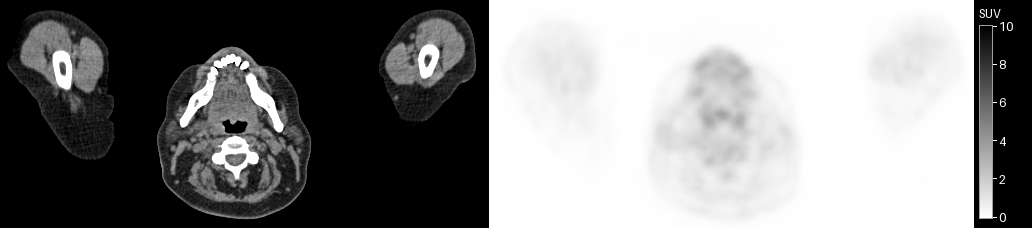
[18F]FDG PET/CT, axial view; left: CT; right: PET, darker meaning more uptake.
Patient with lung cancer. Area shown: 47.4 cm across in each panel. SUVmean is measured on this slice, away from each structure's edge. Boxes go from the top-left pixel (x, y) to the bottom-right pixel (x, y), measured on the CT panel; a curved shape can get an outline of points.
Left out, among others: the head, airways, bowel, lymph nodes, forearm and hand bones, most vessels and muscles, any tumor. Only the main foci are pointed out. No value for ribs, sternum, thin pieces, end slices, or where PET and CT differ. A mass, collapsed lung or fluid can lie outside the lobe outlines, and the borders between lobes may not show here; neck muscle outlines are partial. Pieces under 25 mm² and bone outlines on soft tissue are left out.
Level of the upper cervical spine.
| Structure | Location | Uptake |
|---|---|---|
| left humerus | (418, 42) to (438, 78) | SUVmean 0.9 |
| right humerus | (53, 50) to (71, 89) | SUVmean 0.9 |
| cervical vertebrae (parts of two levels) | (225, 136) to (244, 144) and outline (223, 142) (231, 150) (237, 150) (245, 142) (248, 152) (256, 153) (256, 163) (248, 161) (235, 176) (226, 164) (237, 167) (245, 161) (248, 153) (225, 153) (224, 163) (215, 163) (212, 156) (223, 150) | - |
There is a focus of increased uptake at the level of the upper neck, near the midline, in front of the spine (peak SUV 3.7 in this picture), at (213, 108) to (254, 127). A focus of increased uptake lies at the level of the upper neck, over 4 cm in front of the spine, at (207, 59) to (221, 70); peak SUV 3.2 in this picture. There is a focus of increased uptake at the level of the upper neck, over 4 cm in front of the spine (peak SUV 3.0 in this picture), at (241, 68) to (258, 83). Focal uptake at the level of the upper neck, over 4 cm in front of the spine, near the midline, at (241, 58) to (249, 65): peak SUV 2.8 in this picture. A focus of increased uptake lies at the level of the upper neck, over 4 cm in front of the spine, near the midline, at (226, 67) to (240, 76); peak SUV 2.7 in this picture. Focal uptake at the level of the upper neck, over 4 cm in front of the spine, at (206, 88) to (211, 94): peak SUV 2.7 in this picture.